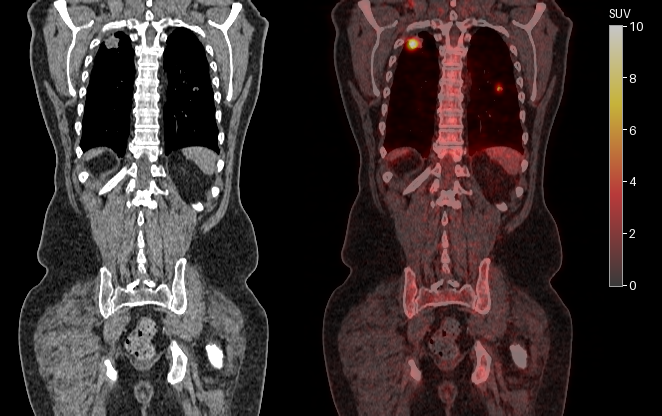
18F-FDG PET/CT, coronal reformat; left: CT; right: fused PET/CT.
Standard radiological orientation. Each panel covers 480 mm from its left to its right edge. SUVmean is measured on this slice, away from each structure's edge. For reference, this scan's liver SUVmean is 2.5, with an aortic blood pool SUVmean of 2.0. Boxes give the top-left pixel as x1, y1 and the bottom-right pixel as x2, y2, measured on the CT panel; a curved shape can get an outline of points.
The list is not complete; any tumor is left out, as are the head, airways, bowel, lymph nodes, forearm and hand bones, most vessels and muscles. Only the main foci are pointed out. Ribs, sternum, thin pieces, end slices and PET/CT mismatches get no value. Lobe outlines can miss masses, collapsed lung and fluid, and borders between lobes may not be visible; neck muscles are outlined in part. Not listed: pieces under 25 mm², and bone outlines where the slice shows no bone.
The plane lies in the back part of the trunk.
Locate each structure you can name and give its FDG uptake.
Liver: x1=86 y1=148 x2=103 y2=160. The left lower lobe is at x1=164 y1=49 x2=218 y2=155, SUVmean 0.8 outside the focus, well below the liver. Right lower lobe x1=80 y1=58 x2=133 y2=156: SUVmean 0.6, well below the liver. Left upper lobe x1=166 y1=28 x2=207 y2=76: SUVmean 0.6, well below the liver. Right upper lobe, x1=92 y1=36 x2=133 y2=70 and x1=115 y1=32 x2=122 y2=36, SUVmean 0.6, well below the liver. Spleen x1=182 y1=146 x2=215 y2=175: SUVmean 2.2, similar to the liver. Left deep back muscles, x1=145 y1=197 x2=189 y2=278 and x1=152 y1=0 x2=171 y2=18, SUVmean 0.9. The right deep back muscles are at x1=91 y1=193 x2=136 y2=284 and x1=125 y1=0 x2=144 y2=21, SUVmean 0.8. The left gluteus maximus is at x1=211 y1=289 x2=242 y2=353 and x1=206 y1=388 x2=224 y2=415, SUVmean 0.7. Right gluteus maximus, x1=37 y1=279 x2=97 y2=415, SUVmean 0.6. The left gluteus medius is at x1=185 y1=262 x2=214 y2=334, SUVmean 0.8. Left ilium, x1=171 y1=259 x2=185 y2=314, SUVmean 2.1. Left ischium x1=167 y1=341 x2=186 y2=383: SUVmean 2.0. The right ilium is at x1=98 y1=266 x2=111 y2=318, SUVmean 2.1. Right ischium: x1=104 y1=360 x2=116 y2=379. Sacrum x1=111 y1=279 x2=171 y2=312: SUVmean 1.8. Left femur at x1=206 y1=345 x2=221 y2=366. The left scapula is at outline 235,2 240,4 240,8 226,32 231,51 231,96 228,100 227,92 230,80 229,47 224,34 220,29 212,25 210,21 216,24 221,24 225,21, SUVmean 1.2. Right scapula, outline 56,0 64,0 67,14 75,26 83,26 91,22 88,29 81,27 76,32 74,44 69,52 68,78 74,90 74,95 71,95 69,91 67,78 67,54 73,36 70,28 62,20 59,11 54,5, SUVmean 1.4. The vertebrae (parts of 17 levels) are at x1=147 y1=0 x2=151 y2=6 and x1=145 y1=11 x2=152 y2=20 and x1=128 y1=19 x2=147 y2=31 and x1=152 y1=19 x2=170 y2=31 and x1=138 y1=32 x2=158 y2=50 and x1=139 y1=51 x2=157 y2=66 and x1=137 y1=67 x2=157 y2=81 and x1=135 y1=82 x2=157 y2=96 and x1=136 y1=97 x2=156 y2=111 and x1=136 y1=114 x2=158 y2=126 and x1=133 y1=129 x2=157 y2=143 and x1=133 y1=146 x2=157 y2=162 and x1=128 y1=163 x2=135 y2=175 and x1=150 y1=165 x2=156 y2=175 and x1=126 y1=178 x2=133 y2=192 and outline 152,180 161,191 166,189 166,194 150,192 151,207 143,203 135,205 133,199 136,196 136,191 138,189 140,191 146,189 148,191 and x1=127 y1=201 x2=129 y2=205 and x1=152 y1=201 x2=156 y2=207 and x1=137 y1=212 x2=143 y2=224 and x1=137 y1=230 x2=143 y2=246 and x1=137 y1=249 x2=144 y2=261 and x1=138 y1=264 x2=144 y2=273, SUVmean 2.6. Right ribs: x1=102 y1=21 x2=125 y2=31 and x1=130 y1=34 x2=137 y2=40 and x1=89 y1=39 x2=99 y2=48 and x1=135 y1=45 x2=139 y2=55 and x1=84 y1=56 x2=91 y2=66 and x1=82 y1=71 x2=86 y2=81 and x1=80 y1=88 x2=85 y2=96 and x1=78 y1=105 x2=81 y2=115 and x1=75 y1=122 x2=80 y2=134 and x1=128 y1=142 x2=132 y2=151 and x1=76 y1=148 x2=81 y2=158 and outline 122,169 126,169 126,171 119,181 109,190 100,192 100,189 and x1=79 y1=172 x2=86 y2=181. The left ribs are at outline 175,19 182,22 183,24 186,24 187,26 197,26 204,36 200,35 190,27 186,27 185,25 171,25 170,21 174,21 and x1=160 y1=32 x2=166 y2=40 and x1=206 y1=47 x2=212 y2=55 and x1=159 y1=47 x2=162 y2=55 and x1=211 y1=62 x2=215 y2=72 and x1=213 y1=77 x2=217 y2=87 and x1=214 y1=92 x2=219 y2=102 and x1=216 y1=111 x2=220 y2=123 and x1=218 y1=133 x2=223 y2=143 and x1=218 y1=161 x2=223 y2=171 and x1=158 y1=165 x2=164 y2=175 and x1=213 y1=187 x2=218 y2=196 and x1=192 y1=202 x2=202 y2=209.
Focal uptake in the chest, right of the midline, next to the right upper lobe, at x1=101 y1=37 x2=114 y2=50: peak above SUV 10, the top of the scale. Focal uptake in the left lower lobe, at x1=192 y1=84 x2=197 y2=91: peak SUV 5.6 in this picture.